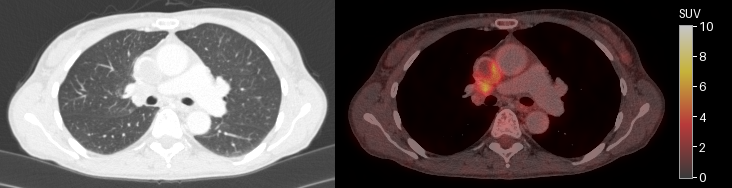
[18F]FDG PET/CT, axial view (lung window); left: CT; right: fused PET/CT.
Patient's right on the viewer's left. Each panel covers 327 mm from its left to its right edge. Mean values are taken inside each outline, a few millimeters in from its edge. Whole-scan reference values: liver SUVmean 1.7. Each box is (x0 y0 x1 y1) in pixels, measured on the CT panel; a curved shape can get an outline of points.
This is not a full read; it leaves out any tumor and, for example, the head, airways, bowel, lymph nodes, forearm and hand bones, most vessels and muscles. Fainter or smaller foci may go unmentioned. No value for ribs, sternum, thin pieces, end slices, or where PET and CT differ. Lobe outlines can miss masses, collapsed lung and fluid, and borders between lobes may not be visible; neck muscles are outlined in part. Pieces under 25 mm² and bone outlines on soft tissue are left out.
Thoracic level.
The left lower lobe is at (196 117 267 154). Right lower lobe (62 106 154 154): SUVmean about 0.3, well below the liver. The left upper lobe is at (176 23 281 131), SUVmean about 0.3, well below the liver. Right upper lobe, (58 29 164 117), SUVmean about 0.3, well below the liver. Aorta (156 45 187 74) and (187 111 209 133): SUVmean about 1.2, below the liver. Pulmonary artery, (159 63 223 113), SUVmean about 1.2, below the liver. The left deep back muscles are at (173 151 207 170), SUVmean about 0.6. The right deep back muscles are at (128 151 163 170), SUVmean about 0.6. The left scapula is at (269 103 309 148). Right scapula: (25 113 77 157). Sternum: (156 19 177 28). Vertebra, (153 109 181 137) and (150 145 183 161), SUVmean about 1.8. The right ribs are at (65 51 80 69) and (52 83 58 96) and (54 112 61 127) and (69 139 87 156). Left ribs: (258 42 272 59) and (281 79 286 93) and (276 113 282 128) and (233 144 264 164).
There is a focus of increased uptake in the chest, right of the midline, next to the aorta (peak SUV 6.2 in this picture), at (135 60 160 96).